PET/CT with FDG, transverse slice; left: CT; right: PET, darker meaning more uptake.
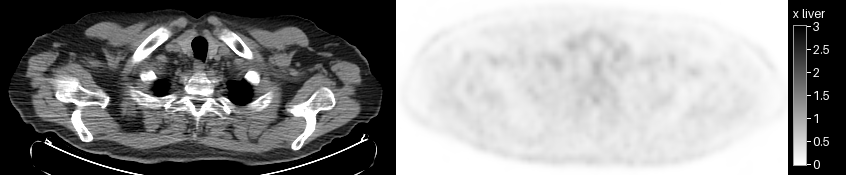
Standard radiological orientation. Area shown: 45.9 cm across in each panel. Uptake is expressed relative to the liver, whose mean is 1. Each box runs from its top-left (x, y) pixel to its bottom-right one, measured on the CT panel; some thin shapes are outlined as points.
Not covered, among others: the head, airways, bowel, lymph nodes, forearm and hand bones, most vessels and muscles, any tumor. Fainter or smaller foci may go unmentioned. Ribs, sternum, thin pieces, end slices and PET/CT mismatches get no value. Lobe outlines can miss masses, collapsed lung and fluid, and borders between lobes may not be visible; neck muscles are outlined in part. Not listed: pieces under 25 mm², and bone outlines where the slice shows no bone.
The slice passes through the thoracic inlet.
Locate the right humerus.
At (53, 76) to (75, 91).
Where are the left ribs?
At (245, 70) to (258, 84) and (248, 92) to (270, 110) and (217, 97) to (235, 110).
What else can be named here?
Left thyroid lobe: (203, 30) to (217, 58)
Left scapula: outline (321, 87) (331, 90) (334, 105) (316, 113) (314, 131) (299, 148) (293, 148) (293, 142) (306, 127) (306, 120) (289, 112) (288, 108) (306, 101); mean uptake 0.3 times the liver's
Vertebrae (parts of two levels): (185, 74) to (212, 95) and (166, 97) to (192, 112) and (202, 99) to (227, 117) and (189, 107) to (204, 122); mean uptake 0.6 times the liver's
Right clavicle: (132, 30) to (166, 64); mean uptake 0.3 times the liver's
Left upper lobe: (229, 80) to (251, 104)
Right deep back muscles: (166, 111) to (189, 134); mean uptake 0.4 times the liver's
Right ribs: (141, 71) to (155, 81) and (136, 92) to (176, 107)
Right upper lobe: (154, 82) to (166, 93)
Right thyroid lobe: (178, 30) to (196, 55)
Right scapula: outline (64, 79) (69, 82) (76, 80) (90, 91) (100, 89) (108, 97) (103, 107) (89, 104) (81, 109) (80, 118) (91, 134) (89, 140) (81, 139) (71, 122) (76, 106) (71, 102) (61, 101) (56, 96) (56, 92) (63, 88) (60, 82); mean uptake 0.4 times the liver's
Left clavicle: (224, 35) to (253, 60); mean uptake 0.2 times the liver's
Left deep back muscles: (201, 114) to (226, 138); mean uptake 0.4 times the liver's